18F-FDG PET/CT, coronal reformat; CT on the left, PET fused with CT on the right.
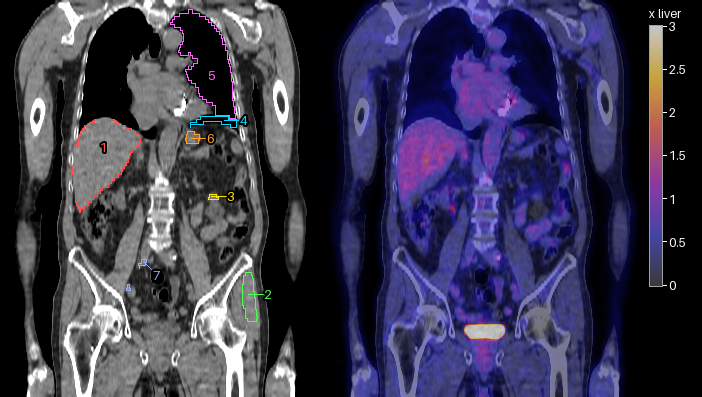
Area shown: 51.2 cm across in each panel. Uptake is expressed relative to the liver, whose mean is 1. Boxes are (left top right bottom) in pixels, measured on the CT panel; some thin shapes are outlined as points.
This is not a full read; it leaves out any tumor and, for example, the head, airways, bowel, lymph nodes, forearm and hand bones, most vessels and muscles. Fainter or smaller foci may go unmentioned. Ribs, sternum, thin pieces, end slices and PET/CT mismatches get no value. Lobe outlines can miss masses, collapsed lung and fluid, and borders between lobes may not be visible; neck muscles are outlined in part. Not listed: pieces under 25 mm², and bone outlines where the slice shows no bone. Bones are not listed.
The plane lies in the middle of the trunk.
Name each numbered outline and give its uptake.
1: liver, mean uptake on this slice 1.0 times the whole liver's mean
2: left gluteus medius, mean uptake 0.3 times the liver's
3: left kidney
4: left lower lobe
5: left upper lobe, mean uptake 0.3 times the liver's
6: stomach, mean uptake 0.7 times the liver's
7: right iliac artery
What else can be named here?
Left adrenal gland: (179 150 186 158)
Right adrenal gland: (138 150 142 162) and (135 163 139 168)
Urinary bladder: (141 322 179 333); peak above 3 times the liver's mean, the top of the scale
Right kidney: (115 188 125 212)
Right lower lobe: (80 106 137 127) and (145 128 155 137)
Right middle lobe: (82 78 131 115); mean uptake 0.3 times the liver's
Right upper lobe: (85 9 151 83); mean uptake 0.3 times the liver's
Pancreas: (195 147 208 158)
Spleen: (230 141 242 152)
Myocardium: (181 91 206 121)
Left atrium: (135 75 186 115); mean uptake 0.9 times the liver's
Right atrium: (133 103 152 121)
Left ventricle: (180 97 193 115)
Aorta: (158 125 177 168) and (163 28 181 46); mean uptake 0.8 times the liver's
Left common iliac artery: (169 250 176 258)
Left iliac artery: (186 284 191 290)
Left iliac vein: (158 250 173 268) and (188 291 194 302)
Right common iliac vein: (141 244 149 258)
Right iliac vein: (128 288 134 299)
Inferior vena cava: (138 116 156 130) and (136 156 138 162)
Portal and splenic vein: (190 153 194 155)
Pulmonary artery: (138 63 159 74) and (165 56 180 68); mean uptake 0.8 times the liver's
Right gluteus medius: (61 266 79 324); mean uptake 0.4 times the liver's
Left gluteus minimus: (229 278 243 324); mean uptake 0.3 times the liver's
Right gluteus minimus: (75 272 92 321); mean uptake 0.5 times the liver's
Left iliopsoas: (182 222 224 296); mean uptake 0.4 times the liver's
Right iliopsoas: outline 136,209 140,209 141,213 140,237 130,274 123,284 121,293 116,293 109,283 105,283 93,271 92,266 102,272 103,275 110,275 114,271 116,256 122,243 122,238 132,224; mean uptake 0.5 times the liver's